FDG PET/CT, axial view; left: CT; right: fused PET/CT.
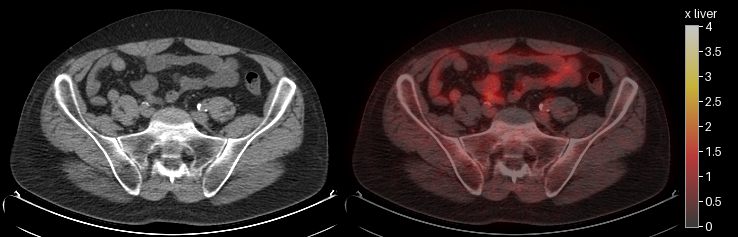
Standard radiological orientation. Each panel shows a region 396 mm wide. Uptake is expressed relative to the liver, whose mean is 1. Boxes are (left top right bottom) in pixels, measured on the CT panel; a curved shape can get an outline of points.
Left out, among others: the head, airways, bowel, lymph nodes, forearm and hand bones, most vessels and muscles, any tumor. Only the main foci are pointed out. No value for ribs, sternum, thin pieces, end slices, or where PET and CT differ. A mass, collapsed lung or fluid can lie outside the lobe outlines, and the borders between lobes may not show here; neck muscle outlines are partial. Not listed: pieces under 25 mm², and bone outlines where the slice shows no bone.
Pelvic level.
[{"structure": "left iliac artery", "location": "(197 102 206 111)"}, {"structure": "right iliac artery", "location": "(142 102 148 106)"}, {"structure": "left iliac vein", "location": "(191 111 207 124)"}, {"structure": "right iliac vein", "location": "(139 105 150 117)"}, {"structure": "left deep back muscles", "location": "(175 179 200 200)", "uptake": "mean uptake 0.4 times the liver's"}, {"structure": "right deep back muscles", "location": "(142 174 166 198)", "uptake": "mean uptake 0.4 times the liver's"}, {"structure": "left gluteus maximus", "location": "(219 165 279 202)", "uptake": "mean uptake 0.2 times the liver's"}, {"structure": "right gluteus maximus", "location": "(62 161 119 199)", "uptake": "mean uptake 0.3 times the liver's"}, {"structure": "left gluteus medius", "location": "outline 296,102 300,103 302,109 298,142 286,152 248,169 238,170 237,166 248,149 277,129", "uptake": "mean uptake 0.3 times the liver's"}, {"structure": "right gluteus medius", "location": "(41 102 106 169)", "uptake": "mean uptake 0.4 times the liver's"}, {"structure": "left iliacus", "location": "outline 271,94 268,113 260,124 238,135 228,132 228,126 238,118 260,113", "uptake": "mean uptake 0.3 times the liver's"}, {"structure": "left psoas", "location": "(206 98 234 120)", "uptake": "mean uptake 0.3 times the liver's"}, {"structure": "right iliopsoas", "location": "(78 96 138 134)", "uptake": "mean uptake 0.3 times the liver's"}, {"structure": "left ilium", "location": "outline 284,77 295,85 295,89 282,114 246,146 217,191 206,196 203,181 207,170 223,152 229,139 243,138 263,122 279,82", "uptake": "mean uptake 0.4 times the liver's"}, {"structure": "right ilium", "location": "outline 63,74 70,78 82,118 100,135 115,139 137,168 140,175 137,194 129,193 122,186 104,152 57,102 54,84 56,78", "uptake": "mean uptake 0.5 times the liver's"}, {"structure": "sacrum", "location": "(117 120 226 181) and (163 155 177 157)", "uptake": "mean uptake 0.5 times the liver's"}]